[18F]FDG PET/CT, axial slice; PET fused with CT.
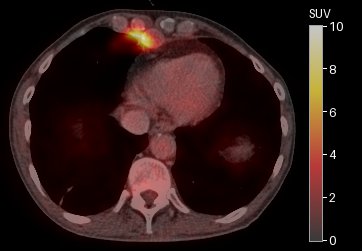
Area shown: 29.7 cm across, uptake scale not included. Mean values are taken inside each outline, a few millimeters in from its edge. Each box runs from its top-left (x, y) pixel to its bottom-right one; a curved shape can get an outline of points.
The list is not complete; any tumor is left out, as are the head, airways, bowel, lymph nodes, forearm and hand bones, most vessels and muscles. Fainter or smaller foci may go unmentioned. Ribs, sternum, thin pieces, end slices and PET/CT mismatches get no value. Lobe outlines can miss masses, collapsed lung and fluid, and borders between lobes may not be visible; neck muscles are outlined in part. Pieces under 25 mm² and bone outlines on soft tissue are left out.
Chest.
[{"structure": "left lower lobe", "location": "(173, 86) to (281, 214)", "uptake": "SUVmean 0.4"}, {"structure": "right lower lobe", "location": "(31, 92) to (147, 214)", "uptake": "SUVmean 0.5"}, {"structure": "right middle lobe", "location": "(30, 27) to (138, 108)", "uptake": "SUVmean 0.2"}, {"structure": "left upper lobe", "location": "(207, 38) to (269, 99)", "uptake": "SUVmean 0.4"}, {"structure": "spleen", "location": "(227, 147) to (250, 162)"}, {"structure": "myocardium", "location": "(170, 55) to (221, 120)", "uptake": "SUVmean 1.9"}, {"structure": "left ventricle", "location": "(190, 61) to (213, 94)", "uptake": "SUVmean 1.4"}, {"structure": "right ventricle", "location": "(136, 53) to (195, 103)", "uptake": "SUVmean 1.4"}, {"structure": "aorta", "location": "(150, 133) to (175, 157)", "uptake": "SUVmean 1.8"}, {"structure": "inferior vena cava", "location": "(120, 110) to (149, 134)", "uptake": "SUVmean 1.6"}, {"structure": "left deep back muscles", "location": "(154, 213) to (207, 236)", "uptake": "SUVmean 0.8"}, {"structure": "right deep back muscles", "location": "(96, 212) to (144, 232)", "uptake": "SUVmean 0.8"}, {"structure": "vertebrae (parts of two levels)", "location": "(130, 158) to (169, 203) and (133, 203) to (161, 232)", "uptake": "SUVmean 1.9"}, {"structure": "right ribs", "location": "(40, 55) to (52, 71) and (23, 86) to (33, 102) and (25, 120) to (30, 139) and (30, 164) to (42, 192) and (114, 190) to (129, 211) and (63, 212) to (89, 222)"}, {"structure": "left ribs", "location": "(251, 55) to (263, 71) and (274, 83) to (284, 99) and (281, 116) to (286, 134) and (274, 155) to (283, 174) and (168, 189) to (189, 212) and (217, 207) to (246, 222)"}]
Focal uptake in the chest, near the midline, next to the right middle lobe, at (121, 24) to (159, 51): peak SUV 9.1 in this picture.